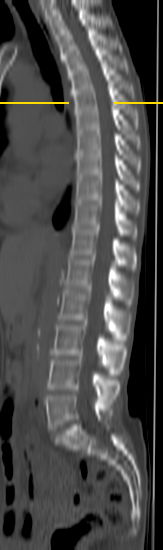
Sagittal CT along the spine; the yellow line, broken over the vertebra, marks the level of the next picture.
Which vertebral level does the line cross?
The line runs through the body of T6.
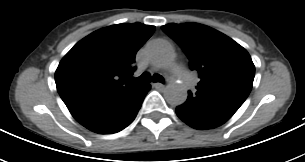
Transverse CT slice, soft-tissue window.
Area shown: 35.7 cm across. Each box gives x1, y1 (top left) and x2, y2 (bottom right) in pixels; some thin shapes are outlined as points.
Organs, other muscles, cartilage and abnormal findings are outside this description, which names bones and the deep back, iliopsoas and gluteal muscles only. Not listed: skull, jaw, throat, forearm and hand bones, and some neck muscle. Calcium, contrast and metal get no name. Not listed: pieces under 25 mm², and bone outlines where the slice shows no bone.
[{"structure": "T6 vertebra", "location": "x1=142 y1=91 x2=168 y2=113 and x1=142 y1=119 x2=171 y2=137"}, {"structure": "part of T7", "location": "x1=142 y1=119 x2=152 y2=123"}, {"structure": "left 3rd rib", "location": "x1=234 y1=39 x2=247 y2=48"}, {"structure": "left 4th rib", "location": "x1=252 y1=56 x2=259 y2=66"}, {"structure": "left 5th rib", "location": "x1=253 y1=75 x2=259 y2=87"}, {"structure": "left 6th rib", "location": "x1=226 y1=100 x2=248 y2=126"}, {"structure": "left 7th rib", "location": "x1=169 y1=110 x2=175 y2=119"}, {"structure": "right 3rd rib", "location": "x1=62 y1=43 x2=73 y2=55"}, {"structure": "right 4th rib", "location": "x1=50 y1=62 x2=57 y2=73"}, {"structure": "right 5th rib", "location": "x1=49 y1=79 x2=55 y2=90"}, {"structure": "right 6th rib", "location": "x1=58 y1=99 x2=71 y2=121"}, {"structure": "right 7th rib", "location": "x1=104 y1=114 x2=140 y2=138"}, {"structure": "sternum", "location": "x1=144 y1=16 x2=165 y2=25"}, {"structure": "left scapula", "location": "x1=224 y1=94 x2=274 y2=137"}, {"structure": "right scapula", "location": "outline 37,105 44,105 61,126 80,135 89,141 90,144 87,145 78,136 64,130 47,112 41,113 36,111 34,108"}, {"structure": "left deep back muscles", "location": "x1=160 y1=127 x2=185 y2=142"}, {"structure": "right deep back muscles", "location": "x1=129 y1=128 x2=153 y2=143"}]